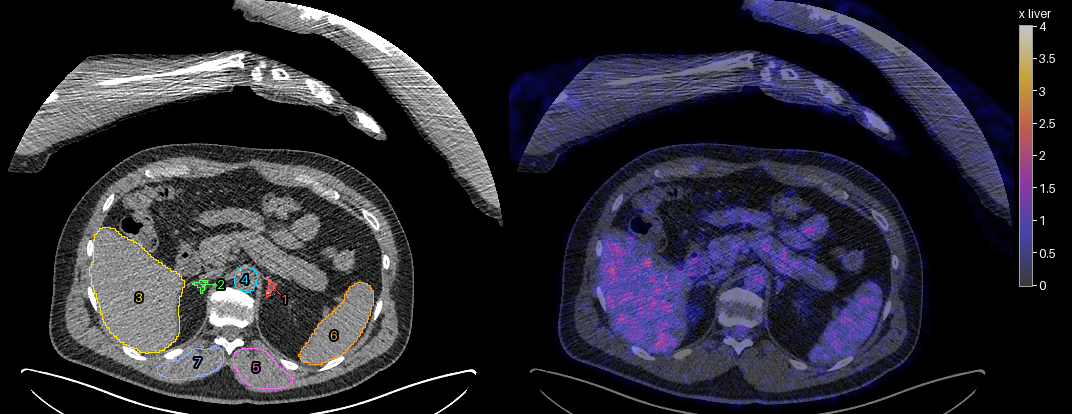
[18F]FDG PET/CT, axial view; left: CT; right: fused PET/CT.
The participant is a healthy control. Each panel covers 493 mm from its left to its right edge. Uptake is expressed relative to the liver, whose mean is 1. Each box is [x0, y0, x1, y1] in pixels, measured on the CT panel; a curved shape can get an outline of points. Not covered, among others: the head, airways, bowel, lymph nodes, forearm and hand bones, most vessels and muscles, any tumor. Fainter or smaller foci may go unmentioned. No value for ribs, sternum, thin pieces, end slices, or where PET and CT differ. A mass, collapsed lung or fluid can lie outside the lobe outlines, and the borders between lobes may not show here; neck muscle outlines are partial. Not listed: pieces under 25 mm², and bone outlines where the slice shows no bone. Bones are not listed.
Abdomen.
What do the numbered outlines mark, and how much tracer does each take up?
1: left adrenal
2: right adrenal
3: liver, mean uptake on this slice 0.9 times the whole liver's mean
4: aorta, about 1.0 x liver
5: left paraspinal muscles, about 0.1 x liver
6: spleen, about 0.8 x liver
7: right paraspinal muscles, about 0.1 x liver
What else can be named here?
Pancreas: outline 232,231 251,231 270,240 289,256 311,263 322,271 327,284 322,290 306,289 293,279 268,272 260,256 244,246 229,249 222,262 206,262 200,253 202,240; about 0.7 x liver
IVC: [200, 268, 222, 279]
Portal or splenic vein: [249, 251, 261, 264]